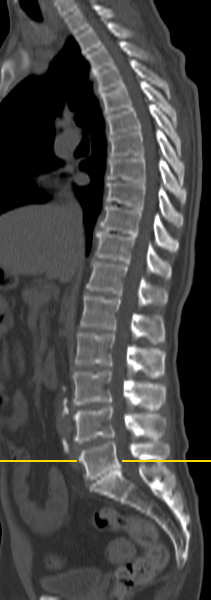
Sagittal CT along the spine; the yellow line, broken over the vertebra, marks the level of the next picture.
Level: L5.
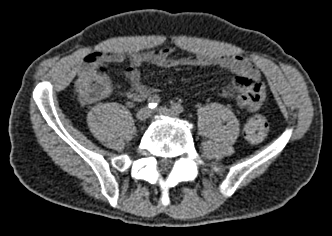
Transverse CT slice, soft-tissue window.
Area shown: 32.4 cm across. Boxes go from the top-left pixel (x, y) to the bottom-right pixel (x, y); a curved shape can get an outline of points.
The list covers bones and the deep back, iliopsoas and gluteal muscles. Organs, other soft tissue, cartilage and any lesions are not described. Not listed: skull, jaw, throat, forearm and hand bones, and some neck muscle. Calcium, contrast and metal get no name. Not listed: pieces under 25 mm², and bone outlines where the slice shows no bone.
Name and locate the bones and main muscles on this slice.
L5 at (140, 118) to (200, 161) and (166, 164) to (193, 186) and (135, 165) to (154, 183) and (163, 196) to (168, 203). The left iliac bone is at outline (288, 128) (291, 135) (285, 146) (252, 169) (231, 195) (223, 195) (220, 185) (229, 170) (259, 155). The right iliac bone is at outline (40, 81) (52, 84) (53, 107) (68, 135) (107, 162) (108, 172) (118, 187) (114, 206) (103, 195) (99, 178) (88, 162) (49, 126) (40, 112) (33, 95). The sacrum is at (111, 155) to (147, 170). Left paraspinal muscles: (171, 183) to (216, 216). Right paraspinal muscles at (121, 182) to (158, 215). Right gluteus maximus: (80, 185) to (98, 198). Left gluteus medius: (245, 168) to (264, 182). Right gluteus medius: outline (33, 108) (50, 130) (92, 169) (98, 184) (91, 185) (73, 175) (48, 155) (37, 141) (31, 124). The left psoas muscle is at (197, 105) to (235, 156). The right psoas muscle is at (88, 103) to (133, 145). Right iliacus muscle: outline (59, 109) (98, 150) (77, 141) (68, 132) (60, 119).